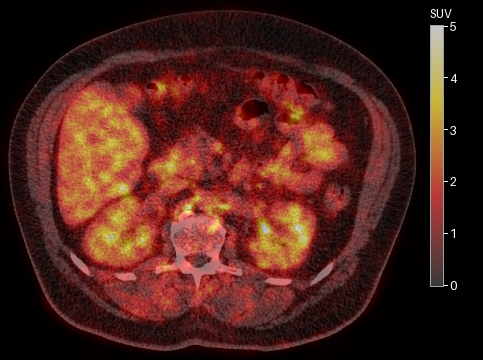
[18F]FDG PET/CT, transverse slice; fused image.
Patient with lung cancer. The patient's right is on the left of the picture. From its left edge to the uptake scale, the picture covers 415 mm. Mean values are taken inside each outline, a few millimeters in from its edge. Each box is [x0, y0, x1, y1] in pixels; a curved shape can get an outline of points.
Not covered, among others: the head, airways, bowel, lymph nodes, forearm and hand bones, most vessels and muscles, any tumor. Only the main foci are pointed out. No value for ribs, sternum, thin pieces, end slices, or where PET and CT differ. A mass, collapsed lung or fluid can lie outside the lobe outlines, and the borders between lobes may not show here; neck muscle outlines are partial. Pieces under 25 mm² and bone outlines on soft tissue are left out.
Abdomen.
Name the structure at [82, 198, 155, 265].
Right kidney, SUVmean about 2.8.
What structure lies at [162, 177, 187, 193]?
Inferior vena cava, SUVmean about 2.3.
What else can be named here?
Right psoas: [163, 241, 170, 254]
Aorta: [196, 189, 216, 210]; SUVmean about 2.1
Pancreas: [171, 137, 213, 176]; SUVmean about 1.9
Left psoas: [226, 232, 233, 256]
Left kidney: [250, 201, 315, 268]; SUVmean about 2.9
Liver: [57, 81, 149, 223]; SUVmean about 2.5 away from the focus
Left deep back muscles: [203, 275, 282, 322]; SUVmean about 1.1
Right deep back muscles: [111, 275, 192, 316]; SUVmean about 1.4
Left ribs: [311, 263, 332, 284] and [266, 278, 290, 284]
Gallbladder: [114, 84, 142, 113]; SUVmean about 1.6
Right ribs: [71, 252, 88, 273] and [114, 274, 135, 279]
Vertebra: [156, 218, 241, 287]; SUVmean about 1.5
Increased uptake in or close to the left kidney lies at [261, 222, 269, 233] and [294, 222, 306, 243]; brightest of these: peak over SUV 5, where the scale ends. On PET there is increased uptake at [106, 235, 114, 240], in or next to the right kidney (peak SUV 4.3 in this picture).
Focal uptake over the liver, at [120, 185, 124, 190]: peak SUV 4.7 in this picture.